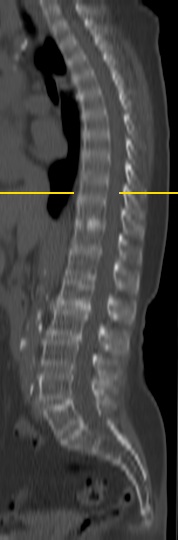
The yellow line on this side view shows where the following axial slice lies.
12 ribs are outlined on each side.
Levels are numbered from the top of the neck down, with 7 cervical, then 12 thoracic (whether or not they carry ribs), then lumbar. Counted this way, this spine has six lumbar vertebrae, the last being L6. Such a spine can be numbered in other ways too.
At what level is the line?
The slice is at T10.
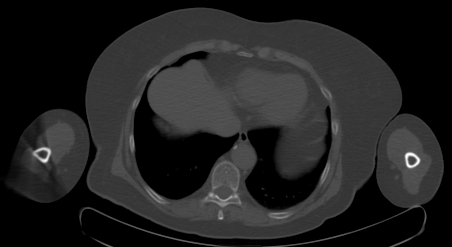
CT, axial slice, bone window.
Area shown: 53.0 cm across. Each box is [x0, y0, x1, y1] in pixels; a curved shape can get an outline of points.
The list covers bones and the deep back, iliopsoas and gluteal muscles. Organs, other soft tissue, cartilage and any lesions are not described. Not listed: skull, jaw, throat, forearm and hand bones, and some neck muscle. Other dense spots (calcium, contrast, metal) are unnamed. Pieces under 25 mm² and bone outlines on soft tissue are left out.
Part of T9: [218, 210, 222, 219]. T10 at [200, 161, 245, 207]. Left rib 7: [321, 87, 331, 100]. Left rib 8: [332, 120, 338, 135]. Left rib 9: [320, 161, 330, 185]. Left rib 10 at [267, 207, 299, 218]. Right rib 7 at [147, 66, 159, 78]. The right rib 8 is at [133, 97, 139, 109]. Right rib 9 at [129, 135, 133, 153]. Right rib 10 at [141, 182, 168, 204]. The sternum is at [238, 52, 251, 56]. The left humerus is at [404, 151, 419, 168]. The right humerus is at [33, 147, 51, 162]. Left paraspinal muscles: [226, 207, 262, 224]. The right paraspinal muscles are at [177, 203, 216, 218].